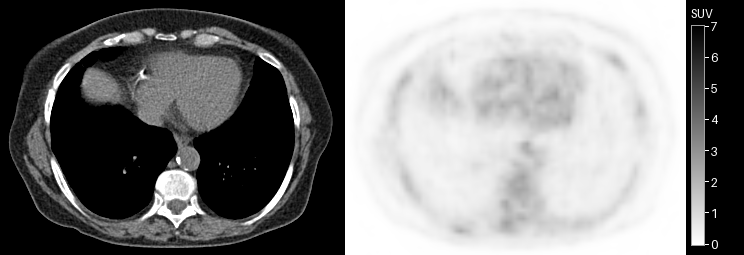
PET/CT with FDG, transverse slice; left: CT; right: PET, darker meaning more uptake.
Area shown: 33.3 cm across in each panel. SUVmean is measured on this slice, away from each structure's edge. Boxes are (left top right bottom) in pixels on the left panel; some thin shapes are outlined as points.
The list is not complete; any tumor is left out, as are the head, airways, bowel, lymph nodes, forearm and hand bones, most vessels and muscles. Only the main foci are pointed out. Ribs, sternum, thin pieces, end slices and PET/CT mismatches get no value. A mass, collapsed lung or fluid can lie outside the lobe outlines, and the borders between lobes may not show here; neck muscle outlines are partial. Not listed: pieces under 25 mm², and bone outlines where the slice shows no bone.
Level of the lung bases and upper abdomen.
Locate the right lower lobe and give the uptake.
At (50 88 175 218); SUVmean 0.5.
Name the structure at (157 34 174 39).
Sternum.
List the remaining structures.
Left lower lobe: (195 102 292 218); SUVmean 0.5
Vertebrae (parts of two levels): (158 171 192 190) and (158 210 194 226)
Left ventricle: (184 65 237 121); SUVmean 1.8
Right middle lobe: outline 104,48 120,50 111,59 96,58 84,68 78,86 56,98 62,80 76,63
Right deep back muscles: (135 219 171 236); SUVmean 1.7
Myocardium: outline 219,57 228,57 240,65 243,71 240,95 234,112 220,126 195,129 179,113 176,97 199,70; SUVmean 1.6
Right ventricle: (147 53 218 99); SUVmean 1.6
Left ribs: (259 54 280 69) and (290 99 298 127) and outline 290,167 291,175 288,183 274,206 252,223 242,224 263,212 283,184 and (191 196 203 213)
Right atrium: (129 79 169 122); SUVmean 1.7
Left upper lobe: (239 57 288 110); SUVmean 0.4
Inferior vena cava: (139 114 161 126)
Aorta: (176 147 200 170); SUVmean 1.5
Right ribs: (50 65 69 93) and (45 93 54 124) and (52 160 84 215) and (141 194 161 219)
Left deep back muscles: (182 219 221 236); SUVmean 1.1
Liver: (82 70 118 99)